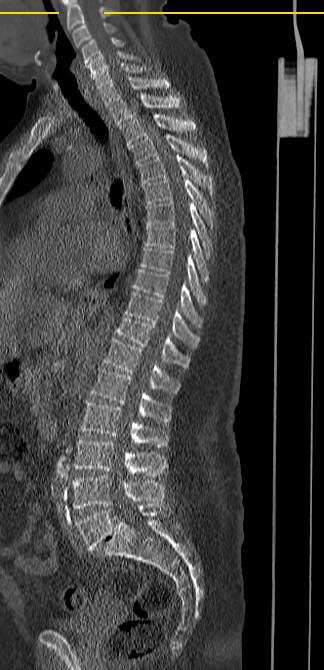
Sagittal CT along the spine; the yellow line, broken over the vertebra, marks the level of the next picture.
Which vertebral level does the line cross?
The slice is at C2.
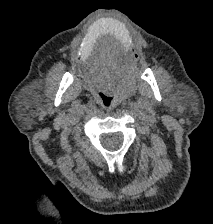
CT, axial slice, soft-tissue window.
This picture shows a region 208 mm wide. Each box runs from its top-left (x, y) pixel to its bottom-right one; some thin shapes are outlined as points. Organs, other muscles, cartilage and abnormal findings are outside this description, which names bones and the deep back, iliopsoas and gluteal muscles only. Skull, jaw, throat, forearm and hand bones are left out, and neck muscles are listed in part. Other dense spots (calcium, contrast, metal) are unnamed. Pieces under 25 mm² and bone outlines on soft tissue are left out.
Structures:
- C2 vertebra: (85, 115) to (135, 170)